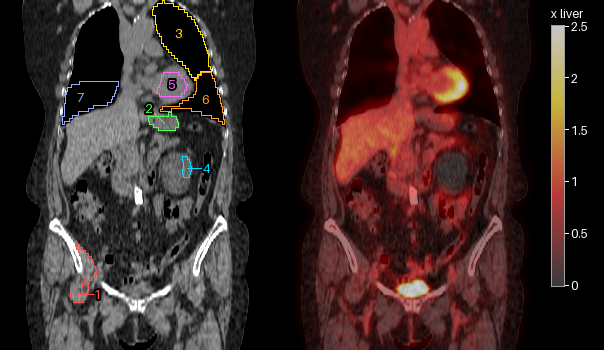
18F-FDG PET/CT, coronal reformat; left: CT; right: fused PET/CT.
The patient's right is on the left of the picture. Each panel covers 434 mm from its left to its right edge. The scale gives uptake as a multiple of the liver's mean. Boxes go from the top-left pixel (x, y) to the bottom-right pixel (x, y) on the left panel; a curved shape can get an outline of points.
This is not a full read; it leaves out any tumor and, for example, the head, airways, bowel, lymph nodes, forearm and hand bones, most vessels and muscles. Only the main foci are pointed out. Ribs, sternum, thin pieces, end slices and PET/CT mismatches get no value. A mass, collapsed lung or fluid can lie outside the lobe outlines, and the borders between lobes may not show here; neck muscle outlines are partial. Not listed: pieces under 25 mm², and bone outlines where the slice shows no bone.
The plane lies in the middle of the trunk.
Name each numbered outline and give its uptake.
1: right iliopsoas, mean uptake 0.4 times the liver's
2: stomach, mean uptake 0.7 times the liver's
3: left upper lobe, mean uptake 0.2 times the liver's
4: left kidney
5: left ventricle, mean uptake 1.2 times the liver's
6: left lower lobe, mean uptake 0.1 times the liver's
7: right lower lobe, mean uptake 0.2 times the liver's
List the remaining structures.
Urinary bladder: (121, 281) to (151, 296); peak above 2.5 times the liver's mean, the top of the scale
Liver: (61, 100) to (140, 186); here 1.0 times the whole liver's mean
Right middle lobe: (69, 56) to (123, 86); mean uptake 0.2 times the liver's
Right upper lobe: (74, 6) to (121, 61); mean uptake 0.2 times the liver's
Pancreas: (118, 144) to (140, 177) and (153, 134) to (167, 143); mean uptake 0.8 times the liver's
Left thyroid lobe: (134, 0) to (144, 2)
Right thyroid lobe: (130, 0) to (133, 2)
Myocardium: outline (168, 66) (180, 66) (192, 78) (192, 93) (187, 99) (182, 99) (181, 102) (160, 102) (155, 96) (155, 94) (158, 94) (159, 97) (181, 97) (187, 90) (188, 84) (178, 71) (164, 71); peak above 2.5 times the liver's mean, the top of the scale
Left atrium: (141, 75) to (160, 90)
Right atrium: (121, 69) to (142, 96); mean uptake 0.8 times the liver's
Aorta: (132, 19) to (152, 55) and (135, 187) to (141, 199) and (144, 66) to (151, 71); mean uptake 0.8 times the liver's
Left external iliac or femoral artery: (174, 266) to (178, 274)
Right external iliac or femoral artery: (97, 262) to (101, 271)
Right common iliac artery: (133, 203) to (138, 215)
Left external iliac or femoral vein: (172, 272) to (178, 283)
Right external iliac or femoral vein: (97, 269) to (102, 280)
Inferior vena cava: (117, 91) to (137, 115); mean uptake 0.8 times the liver's
Portal and splenic vein: (151, 141) to (154, 146)
Pulmonary artery: (144, 41) to (162, 55); mean uptake 0.8 times the liver's
Left gluteus medius: (217, 231) to (229, 280); mean uptake 0.3 times the liver's
Right gluteus medius: (44, 241) to (61, 274); mean uptake 0.3 times the liver's
Left gluteus minimus: (204, 244) to (216, 283); mean uptake 0.3 times the liver's
Right gluteus minimus: (56, 234) to (72, 274); mean uptake 0.3 times the liver's
Left iliopsoas: outline (209, 228) (211, 228) (210, 233) (197, 250) (192, 262) (190, 275) (192, 286) (203, 287) (202, 299) (195, 305) (189, 299) (185, 284) (182, 283) (180, 269) (182, 262) (198, 246) (201, 237) (205, 236); mean uptake 0.4 times the liver's
Left ilium: outline (219, 216) (224, 219) (225, 230) (219, 230) (212, 237) (201, 259) (198, 274) (193, 274) (196, 256) (215, 227) (215, 222); mean uptake 0.3 times the liver's
Left pubic bone: outline (163, 287) (170, 287) (170, 290) (168, 290) (167, 293) (162, 293) (161, 296) (154, 296) (153, 299) (150, 299) (149, 302) (146, 303) (143, 311) (138, 311) (138, 300) (146, 300) (151, 294) (156, 294) (157, 291) (162, 291)
Right ilium: outline (53, 219) (57, 219) (74, 244) (80, 256) (81, 271) (77, 271) (75, 268) (75, 262) (67, 241) (56, 230) (51, 230) (50, 222); mean uptake 0.5 times the liver's
Right pubic bone: outline (103, 284) (112, 287) (112, 290) (118, 291) (119, 294) (124, 294) (124, 296) (129, 297) (130, 300) (134, 300) (136, 303) (134, 311) (132, 311) (128, 303) (125, 302) (124, 299) (121, 299) (120, 296) (114, 296) (113, 293) (108, 293)
Right ribs: (103, 3) to (110, 8) and (89, 12) to (93, 18) and (73, 37) to (75, 46) and (70, 59) to (72, 65) and (67, 72) to (71, 77) and (62, 87) to (65, 96) and (60, 106) to (62, 115) and (58, 128) to (61, 133)
Left ribs: (166, 0) to (171, 2) and (180, 3) to (185, 8) and (194, 16) to (198, 21) and (209, 50) to (211, 55) and (212, 69) to (216, 74) and (218, 87) to (222, 96) and (223, 106) to (226, 115) and (225, 131) to (228, 136)